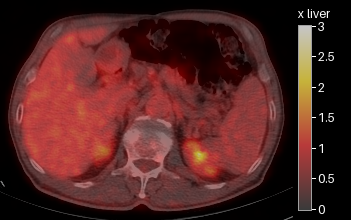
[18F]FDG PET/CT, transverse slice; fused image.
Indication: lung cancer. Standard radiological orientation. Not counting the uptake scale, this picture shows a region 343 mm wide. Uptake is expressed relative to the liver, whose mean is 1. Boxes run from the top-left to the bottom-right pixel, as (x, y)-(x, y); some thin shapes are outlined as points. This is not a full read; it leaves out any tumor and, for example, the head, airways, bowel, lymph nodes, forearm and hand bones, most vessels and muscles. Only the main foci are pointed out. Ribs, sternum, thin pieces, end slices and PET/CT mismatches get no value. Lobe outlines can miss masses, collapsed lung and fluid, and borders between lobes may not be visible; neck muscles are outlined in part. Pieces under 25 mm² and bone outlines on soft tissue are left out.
Abdominal level.
Left adrenal gland at (177, 113)-(190, 135). Right adrenal gland: (115, 108)-(125, 127). Left kidney: (192, 146)-(196, 151). Liver, (22, 25)-(136, 176), mean uptake on this slice 1.0 times the whole liver's mean. The pancreas is at outline (165, 68) (180, 76) (194, 91) (196, 104) (185, 104) (192, 111) (200, 111) (200, 115) (190, 117) (184, 111) (183, 104) (186, 103) (181, 95) (175, 93) (173, 80) (166, 75) and (132, 63)-(146, 76), mean uptake 0.6 times the liver's. Spleen (200, 77)-(265, 174): mean uptake 0.7 times the liver's. Stomach, (96, 39)-(130, 70), mean uptake 0.7 times the liver's. Aorta (145, 94)-(171, 116): mean uptake 0.8 times the liver's. Inferior vena cava: (117, 96)-(130, 111). Portal and splenic vein: (163, 73)-(174, 90) and (106, 84)-(119, 89). Left deep back muscles (148, 178)-(205, 203): mean uptake 0.3 times the liver's. Right deep back muscles, (86, 178)-(138, 199), mean uptake 0.4 times the liver's. Left psoas: (170, 149)-(178, 164). The right psoas is at (117, 150)-(122, 159). Vertebra, outline (137, 130) (160, 133) (170, 143) (161, 162) (150, 158) (137, 158) (132, 164) (142, 173) (162, 166) (176, 177) (163, 173) (150, 176) (145, 182) (143, 197) (139, 195) (139, 176) (112, 173) (127, 164) (128, 154) (124, 142) (128, 134), mean uptake 0.6 times the liver's. Right ribs: (25, 76)-(32, 82) and (16, 104)-(22, 122) and (30, 159)-(43, 172) and (74, 182)-(92, 187). The left ribs are at (269, 101)-(275, 119) and (248, 158)-(261, 172) and (206, 183)-(224, 188).
On PET there is increased uptake at (196, 152)-(202, 158), in or next to the left kidney (peak uptake 2.5 times the liver's mean).